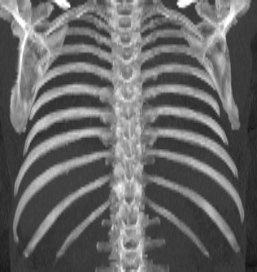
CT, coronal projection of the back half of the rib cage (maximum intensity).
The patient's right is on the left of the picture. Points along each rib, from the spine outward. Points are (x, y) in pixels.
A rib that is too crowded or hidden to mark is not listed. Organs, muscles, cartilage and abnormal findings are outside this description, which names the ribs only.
Right 1st rib: (95, 2)
Right 2nd rib: (96, 11) (74, 9)
Left 2nd rib: (175, 13)
Right 3rd rib: (96, 21)
Left 3rd rib: (154, 23) (175, 22) (196, 34)
Right 4th rib: (96, 35) (75, 30)
Left 4th rib: (154, 34) (175, 33)
Right 5th rib: (97, 51) (76, 49)
Left 5th rib: (155, 51) (176, 49)
Right 6th rib: (97, 70) (76, 66) (55, 71)
Left 6th rib: (155, 72) (176, 67) (197, 72)
Right 7th rib: (97, 91) (76, 89) (55, 91)
Left 7th rib: (155, 90) (176, 89) (197, 93)
Right 8th rib: (98, 112) (77, 113) (56, 116)
Left 8th rib: (156, 111) (177, 111) (198, 117)
Right 9th rib: (98, 132) (77, 135) (57, 142)
Left 9th rib: (156, 132) (177, 134) (198, 140)
Right 10th rib: (98, 155) (78, 161) (57, 169)
Left 10th rib: (157, 153) (178, 157) (198, 165)
Right 11th rib: (98, 182) (77, 193) (57, 211)
Left 11th rib: (157, 179) (177, 187) (198, 199)
Right 12th rib: (98, 212) (78, 230) (58, 254)
Left 12th rib: (157, 208) (178, 223) (199, 244)